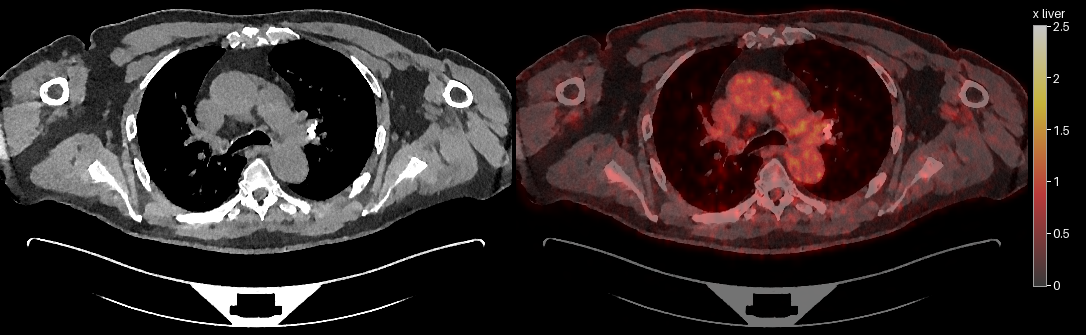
18F-FDG PET/CT, transverse slice; CT on the left, PET fused with CT on the right.
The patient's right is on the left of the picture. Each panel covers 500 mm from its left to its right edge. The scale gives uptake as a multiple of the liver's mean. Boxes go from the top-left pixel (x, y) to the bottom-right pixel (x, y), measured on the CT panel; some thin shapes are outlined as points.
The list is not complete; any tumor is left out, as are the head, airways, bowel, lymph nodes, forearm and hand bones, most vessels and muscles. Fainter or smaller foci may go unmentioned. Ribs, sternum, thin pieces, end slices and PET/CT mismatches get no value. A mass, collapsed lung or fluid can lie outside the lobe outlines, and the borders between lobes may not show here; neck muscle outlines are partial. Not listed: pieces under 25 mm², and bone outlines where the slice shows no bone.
The slice passes through the chest.
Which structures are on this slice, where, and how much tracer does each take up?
[{"structure": "left lower lobe", "location": "(290, 169) to (347, 200)", "uptake": "mean uptake 0.2 times the liver's"}, {"structure": "right lower lobe", "location": "outline (241, 156) (244, 158) (244, 163) (235, 181) (234, 191) (220, 205) (215, 206)"}, {"structure": "left upper lobe", "location": "(269, 40) to (377, 185)", "uptake": "mean uptake 0.2 times the liver's"}, {"structure": "right upper lobe", "location": "(136, 46) to (240, 211)", "uptake": "mean uptake 0.2 times the liver's"}, {"structure": "aorta", "location": "(210, 72) to (254, 114) and (272, 144) to (307, 183)", "uptake": "mean uptake 0.9 times the liver's"}, {"structure": "pulmonary artery", "location": "(258, 87) to (305, 143)", "uptake": "mean uptake 0.9 times the liver's"}, {"structure": "left deep back muscles", "location": "(266, 208) to (303, 226)", "uptake": "mean uptake 0.4 times the liver's"}, {"structure": "right deep back muscles", "location": "(224, 210) to (257, 229)", "uptake": "mean uptake 0.4 times the liver's"}, {"structure": "left humerus", "location": "(444, 80) to (473, 106)", "uptake": "mean uptake 0.2 times the liver's"}, {"structure": "right humerus", "location": "(38, 77) to (68, 105)", "uptake": "mean uptake 0.2 times the liver's"}, {"structure": "left scapula", "location": "outline (411, 158) (423, 161) (426, 168) (415, 177) (408, 177) (394, 186) (377, 211) (364, 214) (365, 210) (377, 206) (387, 195) (388, 190) (407, 168)", "uptake": "mean uptake 0.5 times the liver's"}, {"structure": "right scapula", "location": "outline (95, 161) (105, 167) (125, 193) (132, 211) (140, 216) (139, 220) (129, 214) (119, 192) (108, 183) (96, 182) (90, 175) (90, 164)", "uptake": "mean uptake 0.5 times the liver's"}, {"structure": "sternum", "location": "(239, 28) to (269, 47)"}, {"structure": "vertebrae (parts of two levels)", "location": "(242, 160) to (274, 188) and (264, 189) to (295, 214) and (242, 190) to (257, 206) and (255, 207) to (266, 220) and (227, 207) to (243, 218)"}, {"structure": "right ribs", "location": "(140, 50) to (179, 87) and (126, 115) to (136, 140) and (134, 158) to (150, 189) and outline (240, 184) (245, 188) (245, 194) (219, 221) (191, 223) (178, 220) (178, 215) (206, 213) (226, 204) (238, 194)"}, {"structure": "left ribs", "location": "(351, 56) to (380, 95) and (375, 125) to (385, 152) and (349, 173) to (370, 197) and outline (276, 184) (290, 197) (313, 205) (316, 209) (306, 212) (280, 197) (274, 190)"}]